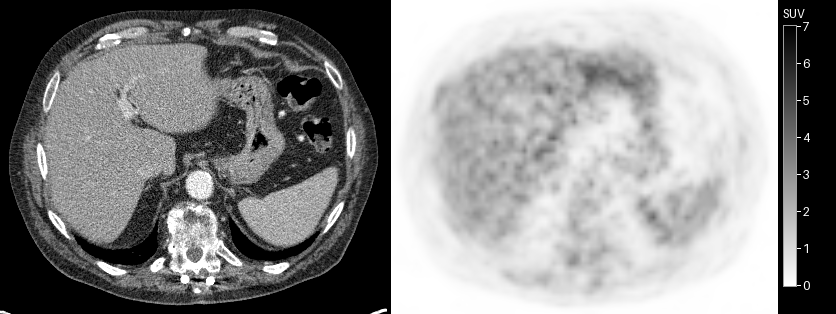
FDG PET/CT, transverse slice; left: CT; right: PET, darker meaning more uptake.
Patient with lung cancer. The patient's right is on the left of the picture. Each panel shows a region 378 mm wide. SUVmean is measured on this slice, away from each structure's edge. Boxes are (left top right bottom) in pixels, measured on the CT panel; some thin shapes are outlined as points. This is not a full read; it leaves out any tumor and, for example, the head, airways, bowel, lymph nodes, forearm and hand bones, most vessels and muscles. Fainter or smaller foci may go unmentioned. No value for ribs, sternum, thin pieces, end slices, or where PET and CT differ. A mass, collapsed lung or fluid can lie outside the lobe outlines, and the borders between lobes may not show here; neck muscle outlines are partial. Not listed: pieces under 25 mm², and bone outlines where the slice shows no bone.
Level of the lung bases and upper abdomen.
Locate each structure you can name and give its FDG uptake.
Outlined structures:
Liver: (45 43 218 242); SUVmean about 2.2
Left lower lobe: outline 230,223 248,243 265,252 283,252 316,236 296,254 281,259 254,259 237,248
Right lower lobe: (85 234 156 263)
Spleen: (237 166 338 245); SUVmean about 2.0
Stomach: (214 76 284 183); SUVmean about 1.7; within 1 cm of its outline or inside it: peak SUV 4.2 in this picture
Aorta: (185 170 212 199); SUVmean about 1.5
Inferior vena cava: (138 156 163 179); SUVmean about 2.1
Portal and splenic vein: (116 92 138 121)
Left deep back muscles: (220 267 257 283); SUVmean about 0.9
Right deep back muscles: (134 271 183 291); SUVmean about 1.4
Vertebrae (parts of two levels): (179 204 215 222) and (167 206 219 271); SUVmean about 1.7
Right ribs: (43 72 59 109) and (37 143 46 177) and (48 210 67 237) and (151 257 165 271) and (96 261 124 274)
Left ribs: (325 61 341 86) and (348 127 355 155) and (325 203 343 231) and (218 243 241 265) and (264 263 289 272)